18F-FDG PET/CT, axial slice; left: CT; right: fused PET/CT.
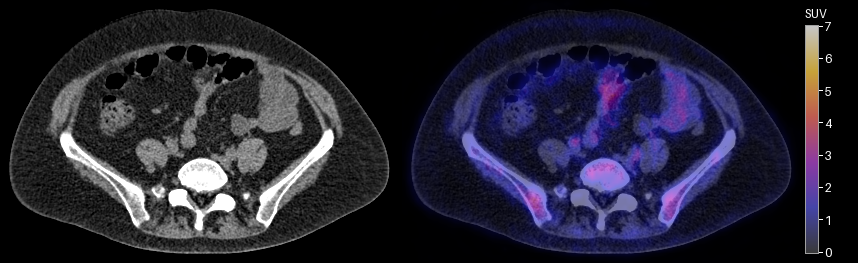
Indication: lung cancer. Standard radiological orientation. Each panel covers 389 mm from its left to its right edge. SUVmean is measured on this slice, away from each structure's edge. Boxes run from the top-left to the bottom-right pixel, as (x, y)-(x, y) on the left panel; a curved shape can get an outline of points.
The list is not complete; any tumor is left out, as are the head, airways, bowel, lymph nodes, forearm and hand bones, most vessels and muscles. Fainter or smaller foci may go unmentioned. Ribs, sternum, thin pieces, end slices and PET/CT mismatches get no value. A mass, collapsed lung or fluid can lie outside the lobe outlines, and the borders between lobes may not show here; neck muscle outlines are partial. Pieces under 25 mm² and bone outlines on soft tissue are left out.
Lower abdomen, at the iliac crests.
Structures:
Left iliac artery: (226, 148)-(235, 157)
Right iliac artery: (166, 138)-(175, 147)
Left iliac vein: (212, 154)-(231, 168)
Right iliac vein: (169, 145)-(178, 156)
Left paraspinal muscles: (207, 214)-(257, 238); mean SUV 0.9
Right paraspinal muscles: (150, 206)-(194, 238); mean SUV 0.8
Left gluteus medius: outline (323, 158) (326, 158) (326, 165) (317, 181) (283, 204) (281, 202) (290, 186) (313, 163); mean SUV 0.9
Right gluteus medius: outline (69, 162) (80, 163) (105, 178) (117, 192) (118, 199) (76, 174) (70, 168); mean SUV 1.3
Left psoas muscle: (235, 138)-(265, 170); mean SUV 1.1
Right psoas muscle: (138, 140)-(168, 165); mean SUV 0.8
Left iliac bone: outline (326, 129) (332, 132) (331, 147) (283, 192) (266, 227) (256, 219) (261, 205) (259, 197) (303, 161) (320, 142); mean SUV 2.0
Right iliac bone: outline (66, 129) (71, 132) (75, 144) (95, 162) (140, 188) (148, 219) (136, 227) (126, 203) (109, 180) (83, 162) (67, 156) (59, 141) (61, 132); mean SUV 2.0
Sacrum: (169, 189)-(186, 197) and (152, 185)-(165, 197) and (221, 194)-(232, 201) and (243, 192)-(249, 199)
Vertebra: (178, 158)-(226, 190) and (173, 198)-(189, 207) and (210, 200)-(228, 210) and (195, 211)-(202, 228); mean SUV 2.3